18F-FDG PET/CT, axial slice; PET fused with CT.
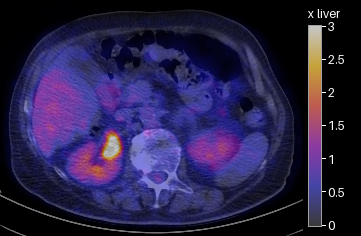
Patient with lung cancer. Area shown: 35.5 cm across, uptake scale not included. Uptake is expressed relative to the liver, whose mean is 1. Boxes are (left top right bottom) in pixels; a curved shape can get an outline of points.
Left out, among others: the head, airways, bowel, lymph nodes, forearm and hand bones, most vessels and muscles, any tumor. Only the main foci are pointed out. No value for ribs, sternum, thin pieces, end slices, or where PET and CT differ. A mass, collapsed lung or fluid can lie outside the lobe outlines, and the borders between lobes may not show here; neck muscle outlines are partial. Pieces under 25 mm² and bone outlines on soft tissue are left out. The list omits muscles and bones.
Abdominal level.
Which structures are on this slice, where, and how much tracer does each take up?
| Structure | Location | Uptake |
|---|---|---|
| gallbladder | (68 46 105 90) | about 0.4 x liver |
| left kidney | (193 131 229 162) | about 1.2 x liver |
| right kidney | (66 143 120 185) | about 1.4 x liver |
| liver | (32 51 100 156) | mean uptake on this slice 0.9 times the whole liver's mean |
| pancreas | (121 81 148 101) | about 0.7 x liver |
| spleen | (215 133 268 186) | about 0.5 x liver |
| aorta | (139 106 157 126) | about 0.7 x liver |
| IVC | (115 109 131 121) | - |
Increased uptake in or close to the right kidney lies at (102 134 120 159); peak above the display maximum of 3 x liver.